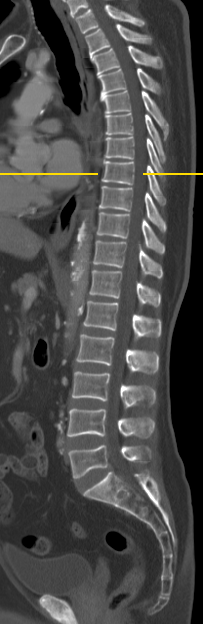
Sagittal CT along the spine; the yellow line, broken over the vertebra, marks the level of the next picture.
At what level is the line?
The line runs through the body of T8.
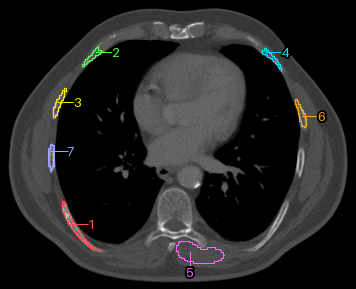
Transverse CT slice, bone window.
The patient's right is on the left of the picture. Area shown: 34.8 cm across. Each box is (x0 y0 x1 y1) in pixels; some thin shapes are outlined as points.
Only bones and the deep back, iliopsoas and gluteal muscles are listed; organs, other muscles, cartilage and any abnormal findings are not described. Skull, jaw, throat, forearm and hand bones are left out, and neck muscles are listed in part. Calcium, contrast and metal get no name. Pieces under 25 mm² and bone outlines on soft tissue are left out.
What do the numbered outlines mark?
1: right 8th rib
2: right 5th rib
3: right 6th rib
4: left 5th rib
5: left deep back muscles
6: left 6th rib
7: right 7th rib
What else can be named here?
Part of T7: (169 242 174 251)
T8 vertebra: (147 188 206 246)
Left 7th rib: (296 147 303 175)
Left 8th rib: (250 199 288 249)
Sternum: (171 33 188 38)
Right deep back muscles: (127 239 166 263)